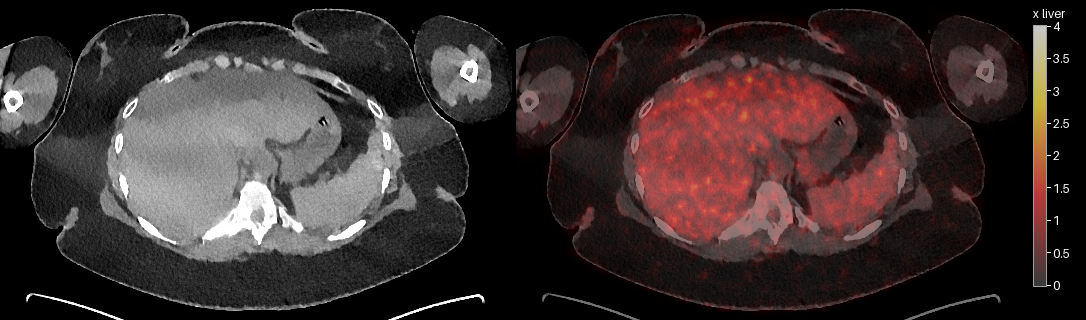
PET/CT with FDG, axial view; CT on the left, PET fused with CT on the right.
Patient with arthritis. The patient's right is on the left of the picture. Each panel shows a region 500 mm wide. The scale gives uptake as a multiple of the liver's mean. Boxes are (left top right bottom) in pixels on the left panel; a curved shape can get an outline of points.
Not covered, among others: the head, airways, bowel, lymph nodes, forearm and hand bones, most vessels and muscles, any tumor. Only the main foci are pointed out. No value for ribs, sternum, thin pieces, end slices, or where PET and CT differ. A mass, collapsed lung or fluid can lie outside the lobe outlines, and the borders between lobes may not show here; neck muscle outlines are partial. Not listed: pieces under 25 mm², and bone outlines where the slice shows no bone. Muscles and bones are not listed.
Abdomen.
Anatomy and uptake:
- Liver: (124 75 329 237); here 1.0 times the whole liver's mean
- Spleen: (292 132 383 226); mean uptake 0.8 times the liver's
- Stomach: (282 109 340 180); mean uptake 0.3 times the liver's
- Aorta: (253 155 275 177); mean uptake 0.6 times the liver's
- Inferior vena cava: (238 152 243 158)